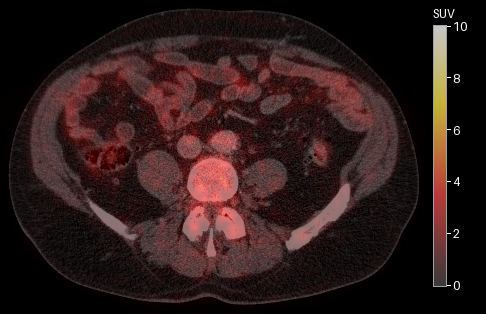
[18F]FDG PET/CT, axial view; fused image.
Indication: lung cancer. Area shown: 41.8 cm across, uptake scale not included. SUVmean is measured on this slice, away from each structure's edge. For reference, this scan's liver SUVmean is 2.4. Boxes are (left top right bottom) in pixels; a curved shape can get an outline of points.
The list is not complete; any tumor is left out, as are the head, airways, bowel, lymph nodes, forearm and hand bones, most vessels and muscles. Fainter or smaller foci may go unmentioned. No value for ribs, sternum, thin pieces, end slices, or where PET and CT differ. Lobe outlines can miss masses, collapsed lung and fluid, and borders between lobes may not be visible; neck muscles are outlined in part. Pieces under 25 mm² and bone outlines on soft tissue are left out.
Level of the iliac crests.
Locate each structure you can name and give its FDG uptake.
Outlined structures:
- Aorta: (212 131 237 151); SUVmean 2.3, similar to the liver
- Inferior vena cava: (178 135 201 157); SUVmean 1.7, below the liver
- Left deep back muscles: (219 228 280 276); SUVmean 0.9
- Right deep back muscles: (142 225 204 273); SUVmean 0.9
- Left psoas: (245 160 284 197); SUVmean 0.9
- Right psoas: (139 152 181 202); SUVmean 1.1
- Left ilium: outline 345,185 348,185 347,203 338,218 326,222 302,246 289,249 288,242 294,233 322,213; SUVmean 1.3
- Right ilium: (93 207 123 232) and (127 234 133 239)
- Vertebrae (parts of two levels): (188 159 238 201) and (182 208 201 239) and (225 208 244 236) and (216 216 238 238) and (194 217 209 239) and (206 230 215 255); SUVmean 3.0